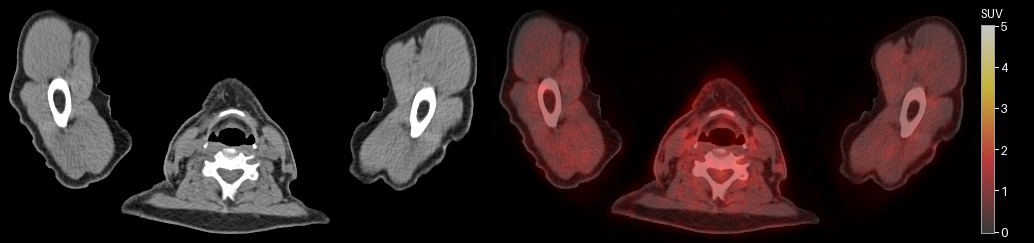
FDG PET/CT, axial view; left: CT; right: fused PET/CT.
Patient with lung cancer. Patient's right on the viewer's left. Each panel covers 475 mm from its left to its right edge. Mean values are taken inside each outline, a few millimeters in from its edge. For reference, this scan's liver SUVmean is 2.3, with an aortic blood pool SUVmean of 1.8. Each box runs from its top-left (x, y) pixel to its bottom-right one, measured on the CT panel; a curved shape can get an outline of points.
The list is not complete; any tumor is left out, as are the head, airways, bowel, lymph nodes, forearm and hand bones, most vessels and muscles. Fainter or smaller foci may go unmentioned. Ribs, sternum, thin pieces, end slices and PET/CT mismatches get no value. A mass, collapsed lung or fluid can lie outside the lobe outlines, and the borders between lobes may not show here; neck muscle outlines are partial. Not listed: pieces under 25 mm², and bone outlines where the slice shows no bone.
Level of the middle cervical spine.
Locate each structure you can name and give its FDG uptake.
[{"structure": "left humerus", "location": "(410, 88) to (435, 138)", "uptake": "SUVmean about 0.8"}, {"structure": "right humerus", "location": "(48, 79) to (70, 128)", "uptake": "SUVmean about 1.0"}, {"structure": "cervical vertebra", "location": "outline (220, 152) (227, 159) (237, 158) (240, 153) (252, 156) (245, 163) (257, 164) (257, 177) (244, 178) (232, 192) (232, 198) (228, 195) (223, 198) (220, 181) (203, 171) (204, 161) (214, 162) (216, 153)"}]